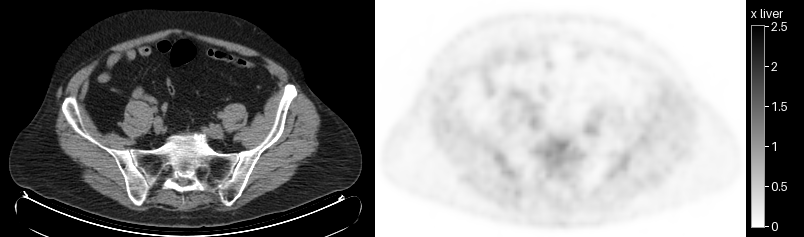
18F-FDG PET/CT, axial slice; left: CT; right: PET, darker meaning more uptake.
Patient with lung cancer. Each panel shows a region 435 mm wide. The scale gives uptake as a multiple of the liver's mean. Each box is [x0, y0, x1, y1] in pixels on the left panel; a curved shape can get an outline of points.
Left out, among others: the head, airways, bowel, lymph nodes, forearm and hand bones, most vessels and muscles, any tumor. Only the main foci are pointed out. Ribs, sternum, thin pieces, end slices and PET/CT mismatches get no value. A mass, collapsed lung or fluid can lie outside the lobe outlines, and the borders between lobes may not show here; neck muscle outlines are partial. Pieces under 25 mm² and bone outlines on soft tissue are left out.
Pelvis.
[{"structure": "left iliac vein", "location": "[206, 124, 223, 138]"}, {"structure": "right iliac vein", "location": "[153, 118, 162, 132]"}, {"structure": "left deep back muscles", "location": "[186, 193, 213, 207]", "uptake": "mean uptake 0.3 times the liver's"}, {"structure": "right deep back muscles", "location": "[150, 189, 178, 206]", "uptake": "mean uptake 0.3 times the liver's"}, {"structure": "left gluteus maximus", "location": "outline 290,166 294,170 286,181 243,202 245,193 254,184", "uptake": "mean uptake 0.3 times the liver's"}, {"structure": "right gluteus maximus", "location": "[82, 171, 126, 203]", "uptake": "mean uptake 0.3 times the liver's"}, {"structure": "left gluteus medius", "location": "outline 304,102 311,106 316,118 312,149 304,156 286,161 250,181 261,158 291,136 299,108", "uptake": "mean uptake 0.3 times the liver's"}, {"structure": "right gluteus medius", "location": "outline 59,120 82,141 109,158 119,170 122,182 115,182 69,156 58,141 56,128", "uptake": "mean uptake 0.3 times the liver's"}, {"structure": "left gluteus minimus", "location": "outline 296,97 299,98 300,104 292,128 284,140 276,143 283,131 288,108"}, {"structure": "left iliopsoas", "location": "[220, 89, 283, 147]", "uptake": "mean uptake 0.3 times the liver's"}, {"structure": "right iliopsoas", "location": "[86, 102, 152, 148]", "uptake": "mean uptake 0.3 times the liver's"}, {"structure": "left ilium", "location": "outline 287,85 292,85 296,94 288,106 281,134 260,153 240,195 226,205 221,199 220,191 231,179 239,161 238,155 256,147 272,130", "uptake": "mean uptake 0.4 times the liver's"}, {"structure": "right ilium", "location": "outline 68,97 75,99 81,122 94,138 109,148 129,152 132,164 147,185 144,200 139,205 129,197 125,178 115,158 75,131 67,121 62,105", "uptake": "mean uptake 0.5 times the liver's"}, {"structure": "sacrum", "location": "[131, 136, 238, 191]", "uptake": "mean uptake 0.5 times the liver's"}]